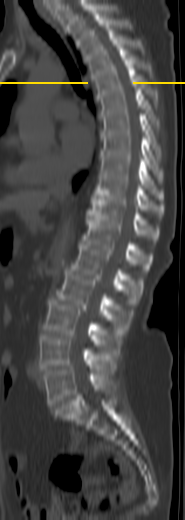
The yellow line on this side view shows where the following axial slice lies.
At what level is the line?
The slice is at T5.
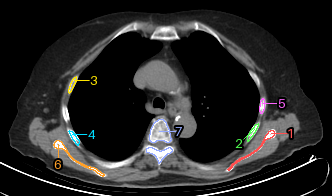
Axial CT, soft-tissue window.
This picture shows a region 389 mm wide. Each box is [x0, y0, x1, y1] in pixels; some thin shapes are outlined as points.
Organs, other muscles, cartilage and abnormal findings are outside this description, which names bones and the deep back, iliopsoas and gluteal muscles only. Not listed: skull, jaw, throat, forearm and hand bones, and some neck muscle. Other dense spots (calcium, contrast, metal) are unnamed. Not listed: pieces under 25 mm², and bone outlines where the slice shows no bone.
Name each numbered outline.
1: left scapula
2: left 5th rib
3: right 3rd rib
4: right 5th rib
5: left 4th rib
6: right scapula
7: T5 vertebra
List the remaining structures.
Left 2nd rib: [206, 28, 220, 42]
Left 3rd rib: [250, 71, 259, 86]
Right 4th rib: [63, 107, 68, 121]
Right 6th rib: [107, 154, 138, 167]
Sternum: [152, 27, 177, 40]
Left deep back muscles: [163, 155, 185, 169]
Right deep back muscles: [135, 155, 156, 169]